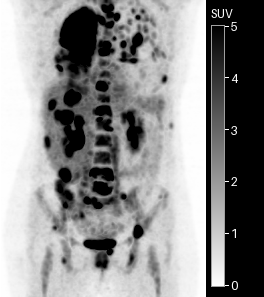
MIP of an FDG PET scan, seen from the front, from the shoulders to the upper thighs; darker means more uptake.
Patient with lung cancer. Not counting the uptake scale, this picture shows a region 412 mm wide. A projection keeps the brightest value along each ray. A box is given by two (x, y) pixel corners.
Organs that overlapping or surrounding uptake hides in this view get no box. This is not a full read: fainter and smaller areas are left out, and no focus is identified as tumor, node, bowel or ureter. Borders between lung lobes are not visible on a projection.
Visible uptake, head to foot:
Spleen: (121, 92)-(165, 116); projected value about SUV 2.4
Left kidney: (110, 104)-(149, 164); peak above SUV 5, the top of the scale
Right kidney: (54, 104)-(95, 168); peak above SUV 5, the top of the scale
Urinary bladder: (82, 236)-(116, 255); peak above SUV 5, the top of the scale
Increased uptake in the chest, right of the midline covers (53, 0)-(115, 107) (peak above SUV 5, the top of the scale). Focal uptake over the spine, at (91, 181)-(113, 195): peak above SUV 5, the top of the scale. A focus of increased uptake lies over the left hip bone, at (132, 224)-(143, 239); peak above SUV 5, the top of the scale. Increased uptake in the left lung field, in or next to the left lower lobe covers (128, 25)-(143, 56) (peak above SUV 5, the top of the scale). There is a focus of increased uptake over the sacrum (peak above SUV 5, the top of the scale), at (81, 196)-(103, 209). A focus of increased uptake lies over the spine, at (88, 167)-(113, 181); peak above SUV 5, the top of the scale.
Further increased uptake at (55, 179)-(73, 209) and (94, 253)-(107, 269) (highest among them: peak above SUV 5, the top of the scale) lies outside the named organs, though on this projection it may overlap them. There is also increased uptake at (54, 109)-(74, 125), (57, 167)-(71, 183), (47, 98)-(57, 111) and (43, 136)-(50, 147) on this projection (highest among them: peak above SUV 5, the top of the scale).